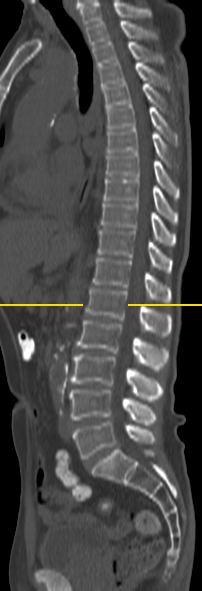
Sagittal CT along the spine; the yellow line, broken over the vertebra, marks the level of the next picture.
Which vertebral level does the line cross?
Level: L1.
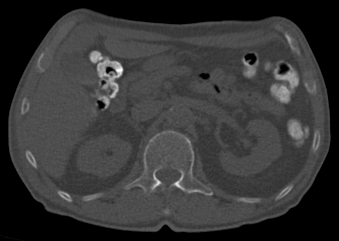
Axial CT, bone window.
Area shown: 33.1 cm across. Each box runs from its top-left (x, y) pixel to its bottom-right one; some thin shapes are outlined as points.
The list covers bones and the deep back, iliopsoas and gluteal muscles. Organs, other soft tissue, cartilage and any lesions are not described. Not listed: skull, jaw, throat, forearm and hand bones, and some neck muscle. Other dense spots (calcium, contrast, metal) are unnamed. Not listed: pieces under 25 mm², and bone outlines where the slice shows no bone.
Anatomy:
L1: (125, 129) to (211, 195)
Left rib 9: (306, 82) to (314, 92)
Left rib 10: (312, 129) to (319, 150)
Left rib 11: (275, 185) to (293, 199)
Left rib 12: (238, 197) to (261, 202)
Right rib 8: (38, 54) to (42, 70)
Right rib 9: (21, 97) to (28, 113)
Right rib 10: (26, 149) to (36, 167)
Right rib 11: (57, 191) to (71, 201)
Right rib 12: (83, 194) to (100, 199)
Left paraspinal muscles: (174, 196) to (244, 221)
Right paraspinal muscles: (91, 193) to (162, 218)
Right psoas muscle: (134, 165) to (137, 172)